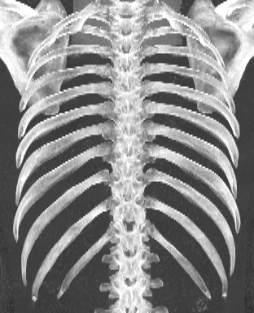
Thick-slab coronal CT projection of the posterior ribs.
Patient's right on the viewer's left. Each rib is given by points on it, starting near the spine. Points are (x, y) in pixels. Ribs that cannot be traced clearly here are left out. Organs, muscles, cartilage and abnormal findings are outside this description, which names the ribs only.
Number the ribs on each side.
Right 1st rib: (98, 5)
Left 1st rib: (156, 6)
Right 2nd rib: (97, 16)
Left 2nd rib: (155, 17)
Right 3rd rib: (97, 31)
Left 3rd rib: (155, 32)
Right 4th rib: (97, 49) (76, 50)
Left 4th rib: (155, 49) (176, 51)
Right 5th rib: (97, 69) (76, 71)
Left 5th rib: (155, 67) (176, 69)
Right 6th rib: (98, 88) (77, 91)
Left 6th rib: (156, 87) (177, 89)
Right 7th rib: (98, 108) (78, 112) (57, 121)
Left 7th rib: (157, 107) (178, 111) (199, 119)
Right 8th rib: (99, 129) (78, 135) (57, 147)
Left 8th rib: (157, 129) (178, 135) (199, 145)
Right 9th rib: (99, 151) (78, 161) (56, 175)
Left 9th rib: (157, 152) (178, 159) (198, 172)
Right 10th rib: (98, 177) (77, 190) (57, 207)
Left 10th rib: (156, 175) (177, 185) (198, 199)
Right 11th rib: (99, 209) (79, 226) (59, 248)
Left 11th rib: (157, 204) (178, 217) (200, 237)
Right 12th rib: (100, 244) (80, 264) (60, 293)
Left 12th rib: (158, 236) (180, 258) (201, 283)